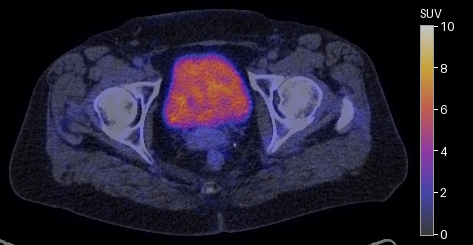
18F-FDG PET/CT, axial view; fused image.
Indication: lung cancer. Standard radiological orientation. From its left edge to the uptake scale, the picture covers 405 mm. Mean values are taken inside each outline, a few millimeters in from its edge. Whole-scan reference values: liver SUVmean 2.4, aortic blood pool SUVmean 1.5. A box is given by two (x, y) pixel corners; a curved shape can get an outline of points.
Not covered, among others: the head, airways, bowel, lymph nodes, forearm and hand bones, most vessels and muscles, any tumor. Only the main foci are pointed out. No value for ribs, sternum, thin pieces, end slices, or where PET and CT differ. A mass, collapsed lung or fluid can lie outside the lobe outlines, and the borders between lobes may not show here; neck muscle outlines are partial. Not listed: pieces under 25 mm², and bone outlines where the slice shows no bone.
Pelvis.
Bladder (163, 53)-(251, 127): SUV up to 7.0 here. The left femoral artery is at (268, 50)-(277, 58). The right external iliac or femoral artery is at (134, 56)-(142, 66). Left external iliac or femoral vein: (258, 58)-(267, 67). Right external iliac or femoral vein: (143, 64)-(154, 75). The left gluteus maximus is at (234, 125)-(368, 204), mean SUV 0.6. The right gluteus maximus is at (49, 139)-(190, 209), mean SUV 0.5. Right gluteus medius, (49, 87)-(73, 138), mean SUV 0.8. Right gluteus minimus: (69, 104)-(83, 127). Left iliopsoas muscle, (272, 47)-(313, 74), mean SUV 0.6. Right iliopsoas muscle (97, 56)-(139, 81): mean SUV 0.7. The left pelvic bone around the acetabulum is at outline (248, 72) (282, 76) (282, 86) (271, 93) (274, 111) (280, 116) (284, 113) (294, 118) (311, 119) (307, 126) (289, 135) (273, 152) (266, 151) (274, 132) (268, 105) (252, 87), mean SUV 1.2. Right pelvic bone around the acetabulum outline (158, 79) (159, 91) (148, 105) (142, 130) (150, 155) (146, 160) (133, 147) (109, 137) (104, 132) (104, 125) (122, 125) (131, 117) (134, 101) (125, 91) (125, 85): mean SUV 1.0. Coccyx or lowest sacrum at (206, 185)-(213, 191). The left femur is at (278, 76)-(323, 121) and (337, 97)-(353, 129), mean SUV 0.8. The right femur is at (93, 86)-(136, 129), mean SUV 0.7.